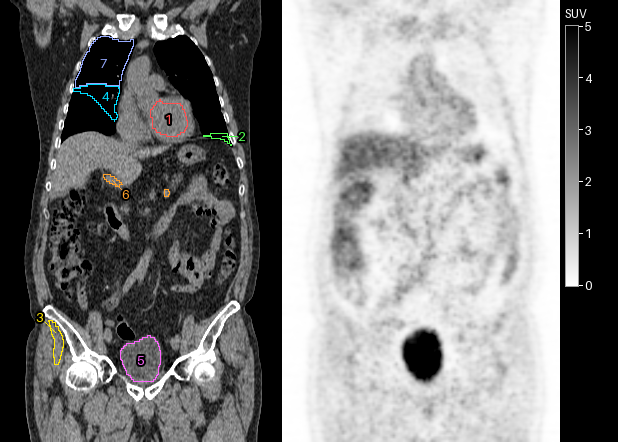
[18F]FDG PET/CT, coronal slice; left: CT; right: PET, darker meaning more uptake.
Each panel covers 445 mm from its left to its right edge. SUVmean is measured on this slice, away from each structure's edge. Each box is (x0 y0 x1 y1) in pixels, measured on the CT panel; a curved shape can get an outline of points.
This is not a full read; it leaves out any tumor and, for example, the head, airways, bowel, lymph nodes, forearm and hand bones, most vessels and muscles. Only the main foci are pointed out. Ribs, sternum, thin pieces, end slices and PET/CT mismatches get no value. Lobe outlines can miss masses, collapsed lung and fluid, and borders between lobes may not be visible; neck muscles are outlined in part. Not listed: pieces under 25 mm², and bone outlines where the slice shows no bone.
The plane lies in the middle of the trunk.
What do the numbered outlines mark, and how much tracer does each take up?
1: left ventricle, SUVmean 1.4, below the liver
2: left lower lobe
3: right gluteus minimus, SUVmean 1.0
4: right middle lobe, SUVmean 0.6, well below the liver
5: urinary bladder, peak above SUV 5, the top of the scale
6: portal and splenic vein
7: right upper lobe, SUVmean 0.4, well below the liver
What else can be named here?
Liver: (49 131 166 199); SUVmean 2.5
Right lower lobe: (61 92 114 141); SUVmean 0.5, well below the liver
Left upper lobe: (155 36 226 134); SUVmean 0.4, well below the liver
Pancreas: (169 172 182 190); SUVmean 0.9, well below the liver
Stomach: (177 144 204 164); SUVmean 2.1, below the liver
Myocardium: outline 166,96 184,97 192,110 194,128 189,136 180,141 163,141 155,138 150,130 154,129 156,133 166,137 177,137 184,133 188,126 183,105 180,102 163,102 161,97; SUVmean 1.5, below the liver
Right atrium: (117 96 146 139); SUVmean 1.1, below the liver
Aorta: (127 54 156 109) and (136 245 151 272); SUVmean 1.4, below the liver
Left common iliac artery: (137 273 143 284)
Left iliac artery: (175 333 180 340)
Right common iliac artery: (122 272 137 293); SUVmean 1.4, below the liver
Right iliac artery: (106 320 113 325)
Left iliac vein: (170 337 178 349)
Right iliac vein: (103 326 111 342)
Inferior vena cava: (122 137 138 149); SUVmean 2.3, similar to the liver
Pulmonary artery: (148 73 163 89); SUVmean 1.5, below the liver
Left gluteus medius: (234 320 246 353); SUVmean 0.8
Right gluteus medius: (35 330 51 372); SUVmean 0.8
Left gluteus minimus: (219 318 235 360); SUVmean 0.8
Left iliopsoas: outline 222,305 220,312 199,337 198,344 192,349 181,351 181,328 185,317 190,315 194,322 199,322 202,318 209,317 215,313 and (202 376 221 400); SUVmean 0.9
Right iliopsoas: (62 313 102 353) and (70 393 82 409); SUVmean 0.9
Left hip bone: outline 232,300 238,303 239,308 225,318 213,343 212,359 209,357 208,359 197,360 187,379 185,377 184,379 179,379 174,375 169,375 163,380 158,392 151,400 148,400 145,394 148,386 159,382 169,372 170,367 179,356 196,349 208,326; SUVmean 0.8
Right ilium and acetabulum: outline 45,305 51,305 55,312 77,331 92,352 107,356 114,367 114,375 111,379 104,383 98,373 96,375 90,366 76,364 71,359 73,356 64,331 53,319 42,314 42,309; SUVmean 0.8
Right pubic bone: (127 384 142 400); SUVmean 0.7
Left clavicle: (153 13 166 31); SUVmean 1.4
Right clavicle: (117 13 133 31); SUVmean 1.6
Left femur: (194 361 213 381); SUVmean 0.6
Right femur: (65 361 96 390); SUVmean 0.8
Sternum: (151 24 162 38)
Right ribs: (101 24 115 36) and (87 37 94 46) and (76 62 80 70) and (70 84 72 93) and (63 105 67 113) and (59 120 63 128) and (56 137 59 147) and (51 159 55 168) and (45 182 50 190) and (43 208 48 216)
Left ribs: (172 24 184 36) and (190 37 196 44) and (205 56 209 65) and (214 77 217 85) and (218 97 222 106) and (223 112 228 123) and (229 133 234 143) and (237 157 242 168) and (239 184 243 194)